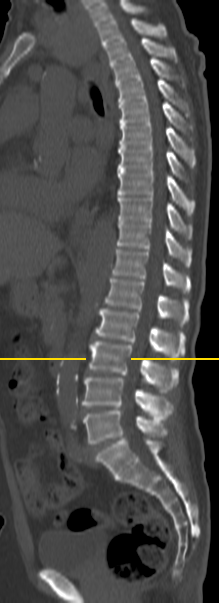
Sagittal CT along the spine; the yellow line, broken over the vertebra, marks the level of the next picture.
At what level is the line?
The line crosses the L3 vertebral body.
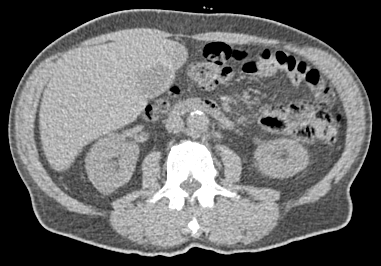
CT, axial slice, soft-tissue window.
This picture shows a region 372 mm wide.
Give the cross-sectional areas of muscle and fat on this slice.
Visceral fat: 135 cm², mean density -78 HU
Skeletal muscle: 154 cm², mean density 35 HU
Subcutaneous fat: 115 cm²